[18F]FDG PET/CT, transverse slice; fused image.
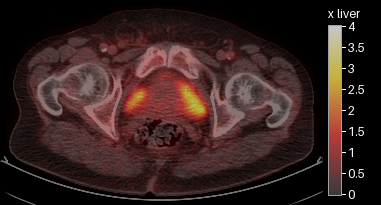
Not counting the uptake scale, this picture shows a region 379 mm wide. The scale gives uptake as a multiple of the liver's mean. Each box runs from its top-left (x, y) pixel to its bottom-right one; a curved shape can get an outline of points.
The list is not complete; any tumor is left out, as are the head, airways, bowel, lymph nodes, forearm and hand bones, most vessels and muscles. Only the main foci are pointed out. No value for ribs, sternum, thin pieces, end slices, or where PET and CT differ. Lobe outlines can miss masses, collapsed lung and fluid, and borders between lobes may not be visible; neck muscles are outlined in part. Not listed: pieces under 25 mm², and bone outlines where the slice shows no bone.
Pelvic level.
| Structure | Location | Uptake |
|---|---|---|
| urinary bladder | (150, 71) to (192, 104) and (136, 94) to (142, 99) | peak uptake 3.0 times the liver's mean |
| left femoral artery | (226, 51) to (233, 58) | - |
| right femoral artery | (99, 43) to (106, 51) | - |
| left femoral vein | (216, 51) to (225, 60) | - |
| right femoral vein | (107, 46) to (116, 54) | - |
| left gluteus maximus | (176, 130) to (285, 177) | mean uptake 0.3 times the liver's |
| right gluteus maximus | (43, 119) to (140, 175) | mean uptake 0.3 times the liver's |
| left iliopsoas | (234, 58) to (255, 71) | - |
| right iliopsoas | (75, 48) to (97, 60) | - |
| left acetabulum and ischium | (210, 81) to (244, 137) | mean uptake 0.4 times the liver's |
| left pubic bone | (168, 46) to (198, 78) | mean uptake 0.6 times the liver's |
| right acetabulum and ischium | (84, 70) to (121, 139) | mean uptake 0.6 times the liver's |
| right pubic bone | (135, 47) to (165, 77) | mean uptake 0.8 times the liver's |
| left femur | (225, 72) to (291, 126) | mean uptake 0.2 times the liver's |
| right femur | (38, 62) to (108, 114) | mean uptake 0.3 times the liver's |